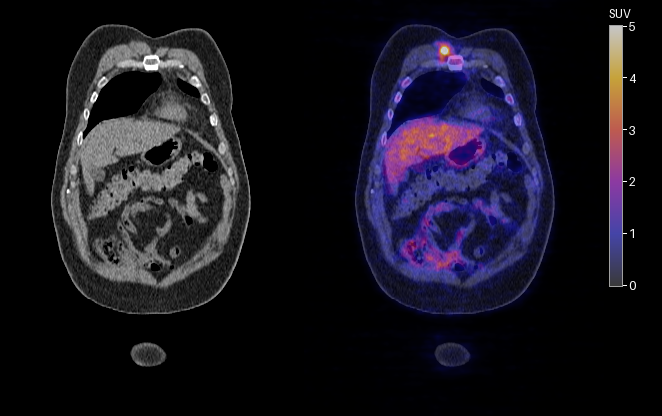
[18F]FDG PET/CT, coronal view; CT on the left, PET fused with CT on the right.
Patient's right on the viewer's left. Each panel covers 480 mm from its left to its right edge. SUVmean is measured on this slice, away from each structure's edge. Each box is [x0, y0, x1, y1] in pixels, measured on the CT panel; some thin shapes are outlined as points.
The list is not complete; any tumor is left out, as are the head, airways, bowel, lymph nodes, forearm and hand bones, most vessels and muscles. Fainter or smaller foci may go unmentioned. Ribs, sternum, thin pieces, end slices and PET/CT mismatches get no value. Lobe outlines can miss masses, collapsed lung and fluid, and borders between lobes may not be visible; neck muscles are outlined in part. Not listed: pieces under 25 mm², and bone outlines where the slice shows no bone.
The plane lies in the front part of the trunk.
On this slice:
- Gallbladder: [88, 167, 104, 181]; SUVmean 1.8
- Liver: [80, 118, 179, 196]; SUVmean 2.5
- Right middle lobe: [84, 84, 157, 134]; SUVmean 0.3
- Left upper lobe: [178, 79, 198, 96]
- Right upper lobe: [107, 71, 158, 85]; SUVmean 0.4
- Stomach: [141, 137, 181, 166]; SUVmean 1.6
- Right ventricle: [157, 97, 188, 121]; SUVmean 1.0
- Sternum: [142, 54, 159, 70]
- Right ribs: [98, 77, 105, 87] and [90, 92, 96, 102] and [84, 109, 88, 119] and [77, 131, 81, 143]
- Left ribs: [195, 77, 199, 85] and [202, 94, 209, 104] and [211, 114, 216, 125]
Focal uptake in the chest, near the midline, at [136, 47, 144, 55]: peak above SUV 5, the top of the scale.